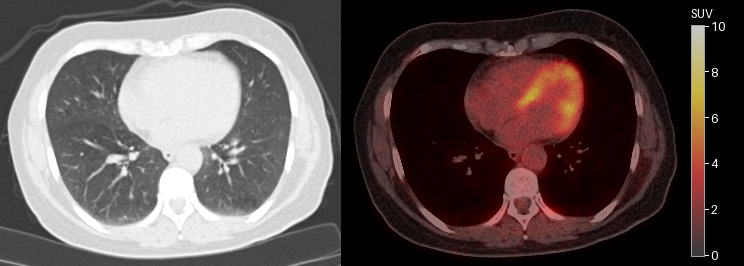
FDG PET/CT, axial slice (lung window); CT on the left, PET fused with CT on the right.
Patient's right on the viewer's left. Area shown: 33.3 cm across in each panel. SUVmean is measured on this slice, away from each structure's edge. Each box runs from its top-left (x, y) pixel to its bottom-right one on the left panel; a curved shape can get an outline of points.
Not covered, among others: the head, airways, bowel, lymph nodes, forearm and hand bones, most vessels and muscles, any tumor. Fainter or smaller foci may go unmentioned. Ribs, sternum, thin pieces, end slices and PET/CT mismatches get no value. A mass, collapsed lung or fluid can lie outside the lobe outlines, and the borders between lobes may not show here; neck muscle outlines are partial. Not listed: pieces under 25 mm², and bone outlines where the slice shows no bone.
Thoracic level.
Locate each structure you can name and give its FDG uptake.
| Structure | Location | Uptake |
|---|---|---|
| left lower lobe | (193, 108) to (290, 215) | SUVmean about 0.7 |
| right lower lobe | (48, 119) to (167, 225) | SUVmean about 0.7 |
| right middle lobe | (45, 49) to (139, 132) | SUVmean about 0.4 |
| left upper lobe | (197, 40) to (290, 124) | SUVmean about 0.5 |
| myocardium | outline (213, 63) (229, 63) (239, 80) (235, 121) (218, 135) (210, 135) (206, 129) (218, 125) (230, 105) (230, 80) (224, 73) (214, 73) (195, 96) (177, 102) (173, 108) (174, 100) (183, 89) | SUVmean about 4.8 |
| left atrium | (151, 114) to (205, 147) | SUVmean about 2.2 |
| right atrium | (119, 82) to (170, 130) | SUVmean about 2.1 |
| left ventricle | (174, 73) to (230, 128) | SUVmean about 3.3 |
| right ventricle | (145, 57) to (212, 105) | SUVmean about 2.4 |
| aorta | (177, 145) to (202, 170) | SUVmean about 2.1 |
| left deep back muscles | (183, 216) to (224, 238) | SUVmean about 1.5 |
| right deep back muscles | (140, 219) to (175, 241) | SUVmean about 1.4 |
| sternum | (153, 44) to (175, 55) | - |
| vertebrae (parts of two levels) | (160, 168) to (192, 198) and (185, 200) to (192, 210) and (163, 202) to (170, 212) and (163, 211) to (192, 229) | - |
| right ribs | (66, 45) to (84, 58) and (39, 93) to (45, 118) and (48, 148) to (58, 179) and (140, 197) to (162, 225) and (76, 208) to (109, 232) | - |
| left ribs | (251, 42) to (278, 62) and (290, 94) to (296, 115) and (285, 143) to (293, 172) and (191, 194) to (215, 219) and (247, 202) to (270, 221) | - |